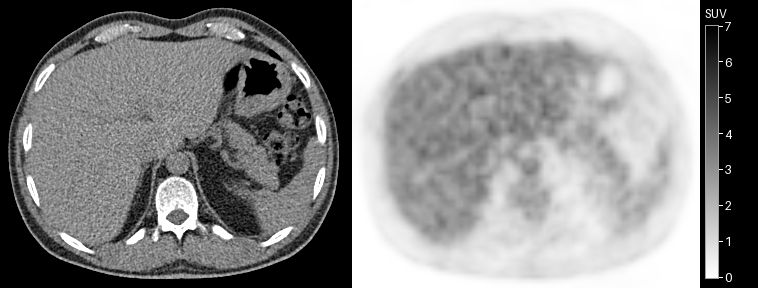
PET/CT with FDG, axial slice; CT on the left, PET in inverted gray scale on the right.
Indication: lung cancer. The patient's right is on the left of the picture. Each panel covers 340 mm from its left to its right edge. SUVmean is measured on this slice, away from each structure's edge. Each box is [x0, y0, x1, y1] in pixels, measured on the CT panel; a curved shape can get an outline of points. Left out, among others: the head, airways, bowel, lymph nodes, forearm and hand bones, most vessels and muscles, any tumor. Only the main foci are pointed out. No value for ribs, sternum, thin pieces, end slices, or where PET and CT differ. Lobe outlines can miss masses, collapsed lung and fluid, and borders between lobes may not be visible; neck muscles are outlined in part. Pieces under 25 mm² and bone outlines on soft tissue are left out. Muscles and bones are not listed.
The slice passes through the abdomen.
[{"structure": "right adrenal gland", "location": "[138, 165, 148, 185]"}, {"structure": "liver", "location": "[32, 39, 247, 244]", "uptake": "SUVmean about 3.0"}, {"structure": "pancreas", "location": "[221, 120, 277, 187]", "uptake": "SUVmean about 2.5, below the liver"}, {"structure": "spleen", "location": "[241, 157, 313, 232]", "uptake": "SUVmean about 2.0, below the liver"}, {"structure": "stomach", "location": "[221, 54, 290, 116]", "uptake": "SUVmean about 1.6, below the liver"}, {"structure": "aorta", "location": "[166, 152, 188, 173]", "uptake": "SUVmean about 2.8, similar to the liver"}, {"structure": "inferior vena cava", "location": "[138, 145, 156, 162]", "uptake": "SUVmean about 2.5, below the liver"}]